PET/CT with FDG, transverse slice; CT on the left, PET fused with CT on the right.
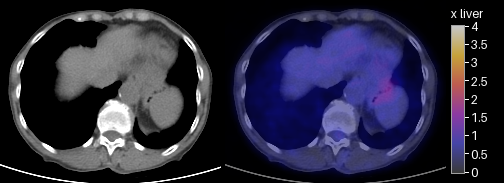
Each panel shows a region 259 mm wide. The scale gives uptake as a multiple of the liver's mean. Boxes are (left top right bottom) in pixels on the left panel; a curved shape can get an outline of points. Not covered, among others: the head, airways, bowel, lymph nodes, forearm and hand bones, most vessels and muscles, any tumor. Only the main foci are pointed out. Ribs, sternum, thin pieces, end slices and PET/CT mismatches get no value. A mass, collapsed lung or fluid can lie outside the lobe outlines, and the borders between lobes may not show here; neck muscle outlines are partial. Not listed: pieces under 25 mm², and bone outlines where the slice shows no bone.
Lower chest and upper abdomen.
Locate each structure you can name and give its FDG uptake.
Liver at (63 27 135 76). The left lower lobe is at outline 179,56 194,57 197,75 194,119 186,133 176,142 163,147 145,146 134,134 136,122 137,128 143,134 155,134 171,129 186,110 183,91 166,78, mean uptake 0.4 times the liver's. Right lower lobe (20 34 119 148): mean uptake 0.5 times the liver's. The right middle lobe is at (47 20 104 44), mean uptake 0.3 times the liver's. Left upper lobe at (180 43 192 57). Spleen: (152 106 164 124). Myocardium: (157 47 174 64). Right ventricle: (137 36 159 53). Aorta (119 83 140 103): mean uptake 0.7 times the liver's. Inferior vena cava, (93 68 117 87), mean uptake 0.7 times the liver's. The left deep back muscles are at (114 148 157 168), mean uptake 0.4 times the liver's. Right deep back muscles, (68 148 107 164), mean uptake 0.3 times the liver's. Vertebra at (98 106 130 133) and (94 136 123 153). Right ribs at (32 32 44 43) and (17 61 23 72) and (17 84 19 97) and (19 115 26 127) and (83 138 93 146) and (42 143 54 152). The left ribs are at (184 37 195 51) and (197 66 202 80) and (196 91 200 103) and (190 117 198 131) and (134 143 143 149) and (162 145 177 155).